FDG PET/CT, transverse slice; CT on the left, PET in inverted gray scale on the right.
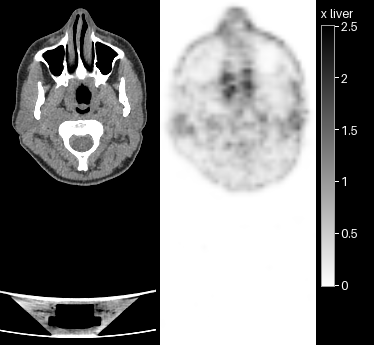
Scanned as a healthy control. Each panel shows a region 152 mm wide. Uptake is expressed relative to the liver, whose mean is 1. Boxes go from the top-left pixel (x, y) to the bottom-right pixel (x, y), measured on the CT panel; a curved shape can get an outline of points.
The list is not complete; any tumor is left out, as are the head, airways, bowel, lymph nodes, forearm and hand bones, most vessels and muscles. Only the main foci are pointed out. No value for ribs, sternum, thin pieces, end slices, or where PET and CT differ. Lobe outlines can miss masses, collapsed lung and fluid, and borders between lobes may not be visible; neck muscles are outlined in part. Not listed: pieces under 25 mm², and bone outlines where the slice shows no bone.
Level of the upper cervical spine.
[{"structure": "cervical vertebra", "location": "(59, 120) to (102, 169)", "uptake": "about 0.7 x liver"}]
A focus of increased uptake lies at the level of the upper neck, right of the midline, in front of the spine, at (62, 73) to (76, 98); up to 2.0 x liver. There is a focus of increased uptake at the level of the upper neck, near the midline, in front of the spine (up to 1.9 x liver), at (81, 79) to (92, 96). A focus of increased uptake lies at the level of the upper neck, over 4 cm in front of the spine, near the midline, at (83, 69) to (90, 76); up to 1.7 x liver.